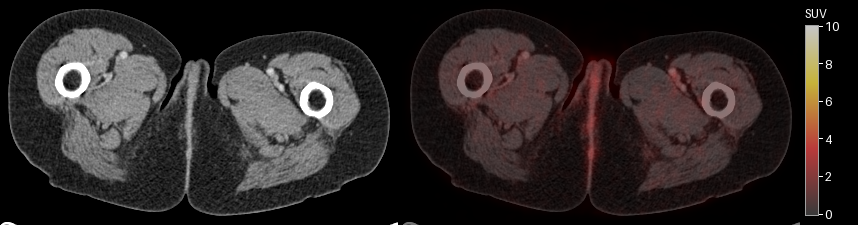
[18F]FDG PET/CT, transverse slice; left: CT; right: fused PET/CT.
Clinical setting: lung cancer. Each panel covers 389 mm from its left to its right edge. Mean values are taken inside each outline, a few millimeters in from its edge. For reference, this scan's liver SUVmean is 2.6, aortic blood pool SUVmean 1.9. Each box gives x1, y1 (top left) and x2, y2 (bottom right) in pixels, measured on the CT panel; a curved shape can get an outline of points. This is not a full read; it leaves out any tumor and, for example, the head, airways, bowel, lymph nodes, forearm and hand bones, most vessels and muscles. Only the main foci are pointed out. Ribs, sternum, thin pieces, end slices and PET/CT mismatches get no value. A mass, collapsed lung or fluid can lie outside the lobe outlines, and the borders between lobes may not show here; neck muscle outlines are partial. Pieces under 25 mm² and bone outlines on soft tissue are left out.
Level of the upper thighs, below the pelvic bones.
Left gluteus maximus, x1=247 y1=131 x2=327 y2=187, mean SUV 0.5. The right gluteus maximus is at x1=64 y1=113 x2=116 y2=172, mean SUV 0.5. Left femur x1=300 y1=82 x2=332 y2=118: mean SUV 0.7. Right femur, x1=55 y1=62 x2=89 y2=98, mean SUV 0.7.